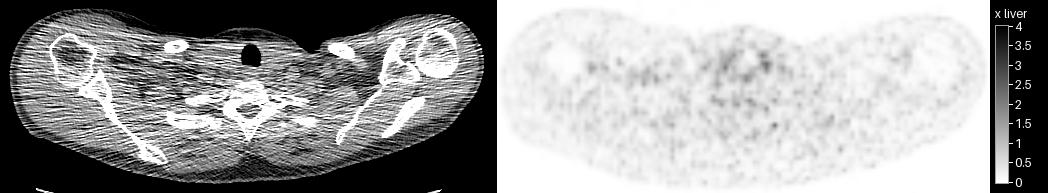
FDG PET/CT, axial view; CT on the left, PET in inverted gray scale on the right.
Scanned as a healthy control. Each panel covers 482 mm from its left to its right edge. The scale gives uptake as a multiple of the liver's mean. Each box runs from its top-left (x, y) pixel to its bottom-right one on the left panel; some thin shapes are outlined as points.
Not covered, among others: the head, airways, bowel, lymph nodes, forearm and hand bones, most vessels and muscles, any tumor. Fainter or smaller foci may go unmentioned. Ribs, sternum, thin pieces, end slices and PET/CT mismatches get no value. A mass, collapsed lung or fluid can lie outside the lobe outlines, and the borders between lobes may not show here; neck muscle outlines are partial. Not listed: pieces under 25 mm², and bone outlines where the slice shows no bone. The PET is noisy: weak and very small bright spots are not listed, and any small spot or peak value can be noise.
Lower neck and top of the chest.
| Structure | Location | Uptake |
|---|---|---|
| left paraspinal muscles | (257, 122) to (285, 153) | about 0.4 x liver |
| right paraspinal muscles | (211, 122) to (242, 154) | about 0.5 x liver |
| left clavicle | (328, 43) to (357, 60) | - |
| right clavicle | (164, 40) to (188, 52) | - |
| left humerus | (414, 28) to (458, 79) | about 0.1 x liver |
| right humerus | (48, 33) to (96, 87) | about 0.1 x liver |
| left scapula | (380, 37) to (421, 87) and outline (420, 96) (428, 96) (423, 106) (396, 131) (383, 137) (383, 132) (401, 106) (407, 100) and (337, 93) to (379, 142) | about 0.3 x liver |
| right scapula | outline (99, 69) (112, 89) (119, 120) (133, 133) (157, 146) (165, 157) (164, 162) (142, 157) (128, 136) (107, 117) (100, 104) (80, 94) (78, 88) | about 0.4 x liver |
| vertebrae (parts of three levels) | (237, 81) to (262, 90) and (221, 91) to (283, 141) and (211, 118) to (220, 128) | about 0.6 x liver |
| right ribs | (186, 95) to (223, 105) and (167, 114) to (213, 127) | - |
| left ribs | (285, 95) to (306, 105) and (291, 118) to (316, 125) | - |
A focus of increased uptake lies in the lower neck, right of the midline, at (225, 54) to (237, 70); up to 2.0 x liver.